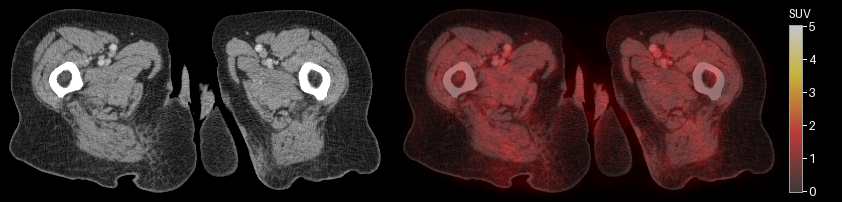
18F-FDG PET/CT, axial slice; left: CT; right: fused PET/CT.
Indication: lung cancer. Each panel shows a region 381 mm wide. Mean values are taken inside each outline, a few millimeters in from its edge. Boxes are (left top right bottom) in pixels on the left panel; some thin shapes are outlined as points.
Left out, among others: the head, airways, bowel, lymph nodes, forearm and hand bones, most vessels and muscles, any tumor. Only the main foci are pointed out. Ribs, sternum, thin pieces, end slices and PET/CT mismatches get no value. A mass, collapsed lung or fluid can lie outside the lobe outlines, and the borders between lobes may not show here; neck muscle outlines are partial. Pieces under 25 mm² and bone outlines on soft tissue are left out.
Level of the upper thighs, below the pelvic bones.
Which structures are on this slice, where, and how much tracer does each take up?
[{"structure": "left gluteus maximus", "location": "(273 110 320 161)", "uptake": "mean SUV 0.9"}, {"structure": "right gluteus maximus", "location": "(68 109 141 160)", "uptake": "mean SUV 1.0"}, {"structure": "left femur", "location": "(299 62 330 99)", "uptake": "mean SUV 0.8"}, {"structure": "right femur", "location": "(49 62 83 97)", "uptake": "mean SUV 0.9"}]